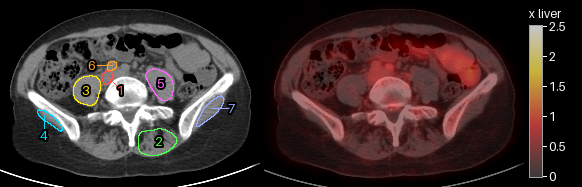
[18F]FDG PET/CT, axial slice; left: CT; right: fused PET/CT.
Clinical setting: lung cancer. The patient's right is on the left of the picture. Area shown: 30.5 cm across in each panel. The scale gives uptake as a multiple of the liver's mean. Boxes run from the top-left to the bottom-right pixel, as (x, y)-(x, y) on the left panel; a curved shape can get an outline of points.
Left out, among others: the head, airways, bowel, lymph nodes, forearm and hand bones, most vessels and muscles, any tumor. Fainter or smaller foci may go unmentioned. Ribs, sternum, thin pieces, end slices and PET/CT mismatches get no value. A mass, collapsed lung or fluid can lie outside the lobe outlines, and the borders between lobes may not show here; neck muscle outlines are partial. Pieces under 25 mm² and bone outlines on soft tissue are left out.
Level of the iliac crests.
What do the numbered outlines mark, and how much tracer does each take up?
1: right iliac vein
2: left paraspinal muscles, about 0.2 x liver
3: right psoas muscle, about 0.3 x liver
4: right gluteus medius
5: left psoas muscle, about 0.2 x liver
6: right common iliac artery
7: left gluteus medius
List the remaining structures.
Left common iliac artery: (121, 64)-(129, 72)
Left iliac vein: (113, 69)-(126, 75)
Right paraspinal muscles: (80, 127)-(127, 158); about 0.3 x liver
Left iliac bone: outline (226, 74) (232, 75) (231, 83) (203, 104) (189, 135) (184, 138) (179, 130) (182, 114); about 0.6 x liver
Right iliac bone: outline (31, 91) (76, 122) (79, 131) (76, 140) (70, 138) (53, 115) (29, 98) (28, 93); about 0.5 x liver
Vertebrae (parts of two levels): (106, 77)-(146, 102) and outline (134, 103) (166, 107) (172, 114) (154, 119) (141, 115) (133, 136) (133, 145) (129, 145) (129, 135) (117, 115) (107, 122) (101, 118) (88, 117) (92, 113) (115, 110) (130, 124) (140, 108) (139, 105) (127, 105) and (112, 116)-(118, 123); about 0.6 x liver